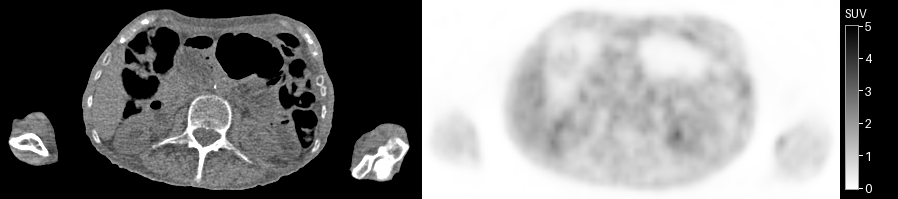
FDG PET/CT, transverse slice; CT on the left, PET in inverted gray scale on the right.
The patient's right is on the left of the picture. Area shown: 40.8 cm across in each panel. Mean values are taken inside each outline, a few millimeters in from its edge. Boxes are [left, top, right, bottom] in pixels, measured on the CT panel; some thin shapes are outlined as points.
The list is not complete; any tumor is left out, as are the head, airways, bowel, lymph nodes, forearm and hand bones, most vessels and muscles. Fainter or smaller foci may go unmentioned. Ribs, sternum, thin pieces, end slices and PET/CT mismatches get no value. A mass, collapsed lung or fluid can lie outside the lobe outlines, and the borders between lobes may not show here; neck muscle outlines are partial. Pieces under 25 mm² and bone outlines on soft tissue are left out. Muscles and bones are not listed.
The slice passes through the abdomen.
| Structure | Location | Uptake |
|---|---|---|
| left kidney | [259, 132, 271, 145] | - |
| right kidney | [113, 120, 148, 151] | SUVmean about 1.9 |
| liver | [93, 66, 124, 139] | SUVmean about 1.7 |
| pancreas | [170, 74, 183, 90] | - |
| stomach | [282, 35, 297, 54] | - |
| aorta | [215, 78, 231, 93] | - |